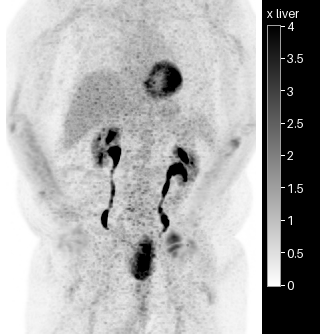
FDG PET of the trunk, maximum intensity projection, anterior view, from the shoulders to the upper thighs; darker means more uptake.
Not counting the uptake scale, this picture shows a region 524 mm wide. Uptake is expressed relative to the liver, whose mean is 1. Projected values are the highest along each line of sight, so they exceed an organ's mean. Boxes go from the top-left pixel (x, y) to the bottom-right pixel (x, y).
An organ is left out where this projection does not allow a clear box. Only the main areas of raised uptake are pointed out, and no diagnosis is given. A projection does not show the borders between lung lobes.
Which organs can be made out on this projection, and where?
| Structure | Location | Uptake |
|---|---|---|
| heart | (115, 55) to (184, 101) | peak over 4 x liver, where the scale ends |
| liver | (62, 66) to (159, 155) | projected value about 1.4 x the liver's mean |
| spleen | (164, 98) to (215, 148) | projected value about 1.1 x the liver's mean |
| right kidney | (88, 120) to (124, 173) | peak over 4 x liver, where the scale ends |
| left kidney | (168, 140) to (202, 189) | peak over 4 x liver, where the scale ends |
There is a focus of increased uptake in or next to an arm or hand (peak uptake 3.4 times the liver's mean), at (166, 232) to (180, 244). Focal uptake in or next to an arm or hand, at (167, 243) to (181, 256): peak uptake 3.0 times the liver's mean.
Further areas of uptake project over the abdomen or pelvis at (157, 166) to (172, 211), (108, 179) to (115, 208) and (100, 208) to (110, 230); brightest of these: peak over 4 x liver, where the scale ends.